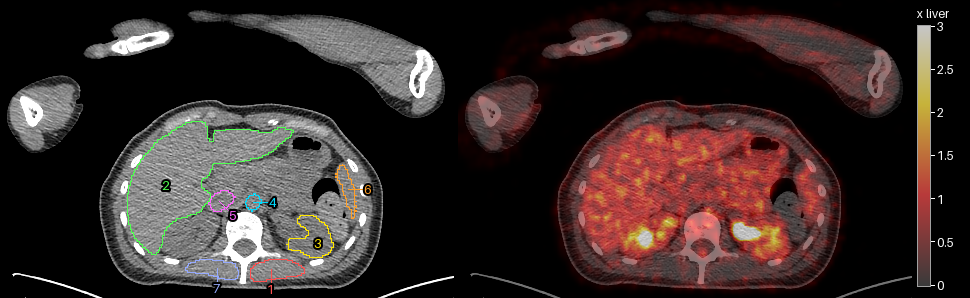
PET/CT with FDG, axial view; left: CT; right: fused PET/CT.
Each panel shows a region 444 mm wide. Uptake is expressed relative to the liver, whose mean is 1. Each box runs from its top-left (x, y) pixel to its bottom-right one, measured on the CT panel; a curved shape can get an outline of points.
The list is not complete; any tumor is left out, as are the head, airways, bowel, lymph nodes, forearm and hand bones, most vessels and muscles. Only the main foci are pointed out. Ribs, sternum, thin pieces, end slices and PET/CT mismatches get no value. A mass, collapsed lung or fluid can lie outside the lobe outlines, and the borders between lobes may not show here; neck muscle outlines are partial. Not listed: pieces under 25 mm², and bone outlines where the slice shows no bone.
Abdominal level.
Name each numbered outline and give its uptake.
1: left paraspinal muscles, about 0.1 x liver
2: liver, mean uptake on this slice 1.0 times the whole liver's mean
3: left kidney, about 1.4 x liver
4: aorta
5: IVC, about 0.7 x liver
6: spleen, about 1.0 x liver
7: right paraspinal muscles, about 0.2 x liver
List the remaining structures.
Right kidney: (162, 216) to (218, 255); about 1.9 x liver
Pancreas: (216, 161) to (281, 191); about 0.8 x liver
Stomach with its contents: (288, 135) to (330, 172); about 0.6 x liver
Left psoas muscle: (265, 233) to (271, 244)
Right psoas muscle: (218, 236) to (223, 244)
Left humerus: (409, 50) to (432, 97); about 0.3 x liver
Right humerus: (20, 96) to (42, 126); about 0.3 x liver
Vertebra: outline (238, 213) (258, 217) (261, 249) (278, 254) (259, 255) (248, 262) (244, 282) (239, 281) (241, 263) (222, 253) (228, 246) (228, 219); about 0.9 x liver
Right ribs: (131, 156) to (140, 165) and (121, 180) to (126, 192) and (121, 213) to (126, 225) and (135, 243) to (143, 253) and (165, 259) to (178, 262)
Left ribs: (349, 159) to (357, 170) and (361, 185) to (366, 195) and (359, 214) to (364, 225) and (345, 237) to (354, 249) and (310, 259) to (323, 264)
Increased uptake in or close to the left kidney lies at (274, 222) to (306, 240) and (313, 228) to (320, 243); highest among them: peak above the display maximum of 3 x liver. Increased uptake in or close to the right kidney lies at (171, 228) to (194, 248) and (206, 219) to (214, 224); highest among them: peak above the display maximum of 3 x liver.